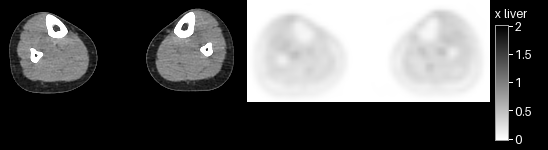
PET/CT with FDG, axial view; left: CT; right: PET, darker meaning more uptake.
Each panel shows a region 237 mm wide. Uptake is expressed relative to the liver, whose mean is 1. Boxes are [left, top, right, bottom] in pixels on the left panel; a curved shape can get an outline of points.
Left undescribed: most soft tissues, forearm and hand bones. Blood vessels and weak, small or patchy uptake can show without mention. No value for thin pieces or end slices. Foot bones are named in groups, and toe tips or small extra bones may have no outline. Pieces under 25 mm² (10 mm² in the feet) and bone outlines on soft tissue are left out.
The slice passes through the lower legs.
| Structure | Location | Uptake |
|---|---|---|
| left fibula | [201, 42, 212, 56] | - |
| right fibula | [30, 48, 42, 62] | - |
| left tibia | [174, 12, 195, 38] | about 0.1 x liver |
| right tibia | [45, 14, 67, 38] | about 0.1 x liver |